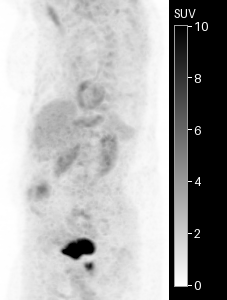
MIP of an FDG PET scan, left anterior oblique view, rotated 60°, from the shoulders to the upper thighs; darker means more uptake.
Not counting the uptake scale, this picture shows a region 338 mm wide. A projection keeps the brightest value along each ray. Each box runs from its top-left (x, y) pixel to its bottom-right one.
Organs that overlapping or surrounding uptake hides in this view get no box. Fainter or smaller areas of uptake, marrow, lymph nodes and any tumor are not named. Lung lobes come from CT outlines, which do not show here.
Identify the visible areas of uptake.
Heart (51, 65) to (109, 111): SUV up to 5.4 here. The liver is at (30, 95) to (92, 152), around SUV 2.7 as projected. Spleen (92, 107) to (136, 140): around SUV 2.2 as projected. The left kidney is at (95, 128) to (124, 177), SUV up to 5.1 here. Right kidney, (52, 137) to (89, 177), SUV up to 4.6 here. Bladder (57, 233) to (98, 261): peak above the display maximum of SUV 10.
Focal uptake at the level of the lower neck or upper chest, 14 cm right of the midline, at (47, 7) to (60, 26): SUV up to 4.3 here.
Further increased uptake at (83, 262) to (94, 272) and (36, 185) to (47, 195) (brightest of these: SUV up to 9.2 here) lies outside the named organs, though on this projection it may overlap them.